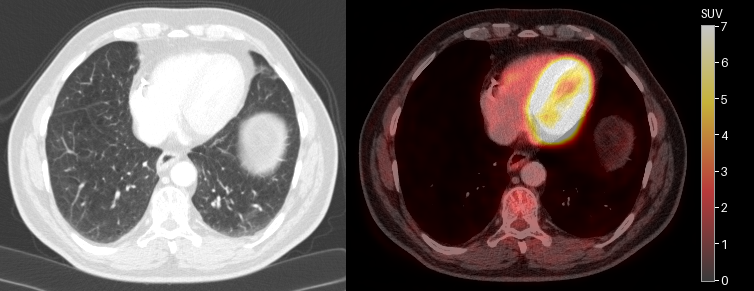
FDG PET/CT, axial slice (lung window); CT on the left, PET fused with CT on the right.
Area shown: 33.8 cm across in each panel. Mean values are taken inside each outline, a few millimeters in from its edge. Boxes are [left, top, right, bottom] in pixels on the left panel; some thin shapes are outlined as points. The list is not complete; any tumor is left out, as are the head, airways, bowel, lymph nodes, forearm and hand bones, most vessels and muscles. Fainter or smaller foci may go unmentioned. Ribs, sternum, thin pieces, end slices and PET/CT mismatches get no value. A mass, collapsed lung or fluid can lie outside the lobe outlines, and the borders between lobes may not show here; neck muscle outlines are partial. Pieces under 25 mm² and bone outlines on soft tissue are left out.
The slice passes through the chest.
| Structure | Location | Uptake |
|---|---|---|
| left lower lobe | [189, 112, 299, 237] | SUVmean about 0.5 |
| right lower lobe | [46, 106, 162, 243] | SUVmean about 0.3 |
| right middle lobe | [50, 41, 140, 125] | SUVmean about 0.2 |
| left upper lobe | [230, 52, 294, 125] | SUVmean about 0.3 |
| myocardium | outline 218,54 231,55 240,63 245,72 245,93 231,120 214,136 201,139 179,125 176,110 199,69 | over SUV 7, where the scale ends |
| right atrium | [127, 87, 174, 143] | SUVmean about 1.6 |
| left ventricle | [186, 61, 237, 129] | SUVmean about 5.0 |
| right ventricle | [147, 50, 217, 113] | SUVmean about 2.5 |
| aorta | [170, 163, 195, 185] | SUVmean about 1.1 |
| left deep back muscles | [178, 240, 225, 263] | SUVmean about 0.9 |
| right deep back muscles | [121, 240, 166, 263] | SUVmean about 0.7 |
| vertebrae (parts of two levels) | [138, 187, 202, 246] and [169, 241, 175, 251] | SUVmean about 2.0 |
| right ribs | [62, 55, 83, 79] and [39, 109, 49, 134] and [42, 161, 48, 191] and [73, 235, 117, 254] | - |
| left ribs | [276, 67, 292, 91] and [298, 114, 306, 136] and [292, 163, 300, 188] and [244, 215, 282, 246] | - |